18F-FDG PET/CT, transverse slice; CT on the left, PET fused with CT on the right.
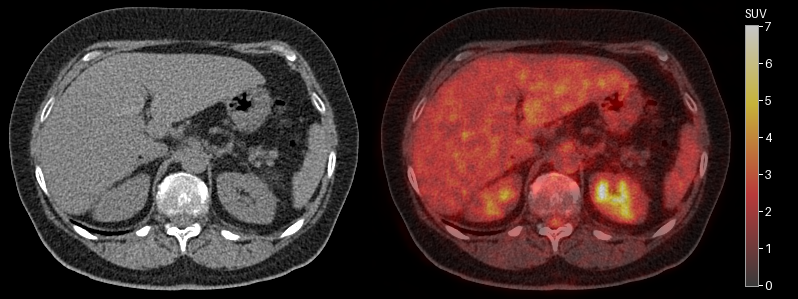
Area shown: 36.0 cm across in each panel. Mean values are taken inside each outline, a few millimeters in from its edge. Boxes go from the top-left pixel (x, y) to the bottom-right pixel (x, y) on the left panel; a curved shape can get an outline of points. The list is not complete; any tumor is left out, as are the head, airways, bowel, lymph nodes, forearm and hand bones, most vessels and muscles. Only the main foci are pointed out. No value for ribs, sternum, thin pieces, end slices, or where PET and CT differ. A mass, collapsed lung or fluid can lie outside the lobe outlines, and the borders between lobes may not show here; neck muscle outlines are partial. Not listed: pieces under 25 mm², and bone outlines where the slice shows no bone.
Abdomen.
Outlined structures:
- Left adrenal gland: (214, 148) to (227, 156)
- Right adrenal gland: (136, 159) to (151, 167)
- Left kidney: (217, 172) to (276, 224); SUVmean 3.8
- Right kidney: (92, 174) to (148, 221); SUVmean 2.9
- Liver: (42, 52) to (264, 213); SUVmean 2.5
- Pancreas: (251, 148) to (273, 164)
- Spleen: (293, 125) to (327, 207); SUVmean 2.1
- Stomach: (225, 86) to (270, 131); SUVmean 2.1
- Aorta: (180, 148) to (207, 171); SUVmean 2.0
- Inferior vena cava: (140, 142) to (167, 158); SUVmean 2.4
- Portal and splenic vein: (134, 117) to (144, 128)
- Left deep back muscles: (189, 232) to (265, 267); SUVmean 0.8
- Right deep back muscles: (105, 236) to (176, 265); SUVmean 0.9
- Vertebrae (parts of two levels): (159, 172) to (207, 202) and (168, 226) to (198, 250); SUVmean 2.3
- Right ribs: (42, 97) to (53, 119) and (35, 166) to (45, 191) and (74, 225) to (94, 238) and (136, 226) to (150, 235)
- Left ribs: (313, 92) to (324, 110) and (328, 151) to (335, 175) and (282, 219) to (302, 236) and (221, 231) to (238, 239)
On PET there is increased uptake at (224, 181) to (259, 217), in or next to the left kidney (peak above SUV 7, the top of the scale). On PET there is increased uptake at (128, 191) to (136, 198), in or next to the right kidney (peak SUV 4.7 in this picture).